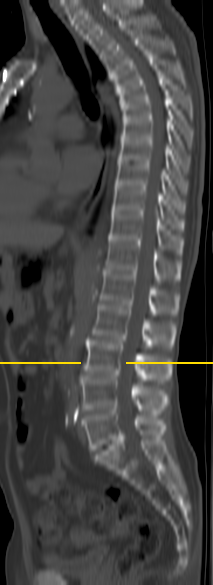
The yellow line on this side view shows where the following axial slice lies.
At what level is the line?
The line crosses the L3 vertebral body.
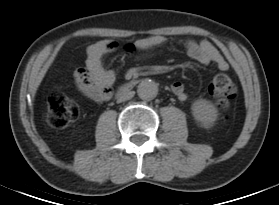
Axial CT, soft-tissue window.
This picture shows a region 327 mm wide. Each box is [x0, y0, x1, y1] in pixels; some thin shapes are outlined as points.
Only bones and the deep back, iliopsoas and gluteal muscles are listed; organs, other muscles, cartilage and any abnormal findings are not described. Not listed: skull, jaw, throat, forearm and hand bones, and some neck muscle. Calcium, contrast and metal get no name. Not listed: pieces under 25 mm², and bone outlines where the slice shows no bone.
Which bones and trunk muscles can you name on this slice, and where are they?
[{"structure": "L3 vertebra", "location": "[114, 105, 162, 178]"}, {"structure": "left deep back muscles", "location": "[145, 148, 202, 179]"}, {"structure": "right deep back muscles", "location": "[78, 154, 135, 182]"}, {"structure": "left psoas", "location": "[161, 107, 186, 139]"}, {"structure": "right psoas", "location": "[95, 111, 115, 145]"}]